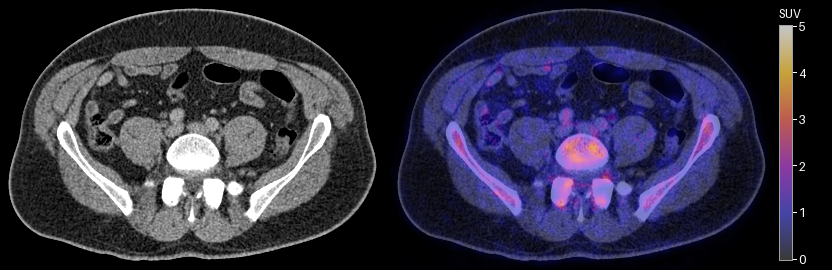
[18F]FDG PET/CT, axial view; CT on the left, PET fused with CT on the right.
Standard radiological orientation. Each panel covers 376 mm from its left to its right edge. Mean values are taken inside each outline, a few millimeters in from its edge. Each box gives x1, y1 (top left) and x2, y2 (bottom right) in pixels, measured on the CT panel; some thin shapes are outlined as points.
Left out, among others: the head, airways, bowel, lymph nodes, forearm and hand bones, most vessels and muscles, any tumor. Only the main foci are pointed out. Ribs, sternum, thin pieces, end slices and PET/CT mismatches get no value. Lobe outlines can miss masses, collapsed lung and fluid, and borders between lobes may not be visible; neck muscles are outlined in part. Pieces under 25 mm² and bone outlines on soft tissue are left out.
The slice passes through the pelvis.
On this slice:
Left iliac artery: x1=206 y1=117 x2=219 y2=130
Right iliac artery: x1=169 y1=108 x2=184 y2=124
Left iliac vein: x1=188 y1=122 x2=208 y2=136
Right common iliac vein: x1=165 y1=125 x2=179 y2=138
Left paraspinal muscles: x1=198 y1=206 x2=244 y2=239; mean SUV 0.7
Right paraspinal muscles: x1=137 y1=196 x2=187 y2=238; mean SUV 0.8
Left gluteus medius: outline 328,140 331,140 331,156 324,184 296,207 278,215 265,216 269,203; mean SUV 0.6
Right gluteus medius: outline 60,151 67,154 114,203 117,209 114,215 85,204 72,193 58,170 57,155; mean SUV 0.6
Left psoas muscle: x1=222 y1=117 x2=264 y2=161; mean SUV 0.8
Left iliacus muscle: outline 308,125 307,141 294,164 271,181 258,181 263,172 281,163 291,153; mean SUV 0.8
Right psoas muscle: x1=120 y1=119 x2=161 y2=164; mean SUV 0.7
Right iliacus muscle: outline 81,148 101,163 114,169 121,175 122,181 112,181 92,167
Left iliac bone: outline 317,114 327,115 330,122 330,130 321,147 251,221 246,211 251,205 252,194 284,177 299,162; mean SUV 1.7
Right iliac bone: outline 60,122 68,123 77,148 88,164 127,191 133,209 130,215 123,213 61,145 57,136; mean SUV 1.7
Sacrum: x1=205 y1=180 x2=224 y2=195 and x1=163 y1=177 x2=182 y2=193 and x1=226 y1=182 x2=241 y2=195
Vertebra: x1=166 y1=134 x2=219 y2=168 and x1=168 y1=192 x2=177 y2=204 and x1=206 y1=194 x2=211 y2=204; mean SUV 2.4